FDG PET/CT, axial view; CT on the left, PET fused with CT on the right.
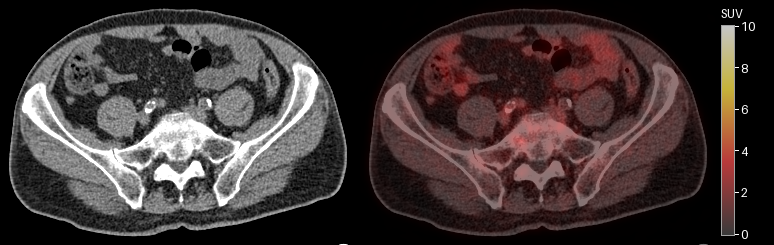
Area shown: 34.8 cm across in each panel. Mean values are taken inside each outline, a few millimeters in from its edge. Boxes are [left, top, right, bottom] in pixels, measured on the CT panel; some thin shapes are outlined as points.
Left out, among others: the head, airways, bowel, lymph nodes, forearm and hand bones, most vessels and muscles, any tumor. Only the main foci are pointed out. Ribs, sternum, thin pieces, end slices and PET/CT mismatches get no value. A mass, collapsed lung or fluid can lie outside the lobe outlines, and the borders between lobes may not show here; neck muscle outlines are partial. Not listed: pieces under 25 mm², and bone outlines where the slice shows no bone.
Pelvis.
| Structure | Location | Uptake |
|---|---|---|
| left iliac artery | [199, 97, 212, 109] | - |
| right iliac artery | [144, 99, 158, 112] | - |
| left iliac vein | [184, 105, 207, 121] | - |
| right iliac vein | [137, 111, 149, 126] | - |
| left deep back muscles | [187, 181, 212, 209] | SUVmean about 0.8 |
| right deep back muscles | [145, 184, 175, 212] | SUVmean about 0.6 |
| left gluteus maximus | [239, 168, 290, 203] | SUVmean about 0.7 |
| right gluteus maximus | [64, 181, 120, 213] | SUVmean about 0.6 |
| left gluteus medius | outline 318,99 323,102 324,123 315,146 297,158 248,178 248,171 262,154 297,127 | SUVmean about 0.8 |
| right gluteus medius | outline 25,125 46,134 65,150 101,171 109,179 110,186 79,180 39,161 25,141 | SUVmean about 0.8 |
| left psoas | [214, 90, 252, 124] | SUVmean about 0.9 |
| left iliacus | outline 290,87 289,99 280,121 258,135 250,138 244,136 254,122 267,114 275,113 281,107 | SUVmean about 0.7 |
| right psoas | [99, 97, 135, 135] | SUVmean about 0.8 |
| right iliacus | outline 56,108 71,124 92,131 109,142 109,146 93,146 74,136 60,121 | SUVmean about 0.8 |
| left ilium | outline 294,62 306,65 317,76 312,103 295,123 250,162 238,182 237,192 219,206 213,187 225,165 242,144 257,139 281,121 293,93 | SUVmean about 0.9 |
| right ilium | outline 37,82 43,82 53,113 74,137 88,147 112,150 113,158 119,164 140,177 144,190 140,207 131,207 100,167 45,132 22,110 25,94 | SUVmean about 0.9 |
| sacrum | [114, 113, 240, 170] and [154, 162, 204, 189] | SUVmean about 1.3 |